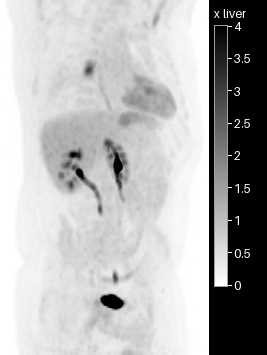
FDG PET of the trunk, maximum intensity projection, right anterior oblique view, rotated 45°, shoulders to thighs, in inverted gray scale.
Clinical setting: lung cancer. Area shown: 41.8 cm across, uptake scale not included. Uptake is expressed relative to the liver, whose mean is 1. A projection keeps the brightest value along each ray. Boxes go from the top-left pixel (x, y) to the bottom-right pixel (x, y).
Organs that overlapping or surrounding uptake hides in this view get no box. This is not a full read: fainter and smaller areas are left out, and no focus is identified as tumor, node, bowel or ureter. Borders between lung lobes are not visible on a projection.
[{"structure": "left lobe of the thyroid", "location": "(120, 0) to (133, 20)", "uptake": "around 0.6 on the scale as projected"}, {"structure": "heart", "location": "(95, 64) to (176, 118)", "uptake": "up to 2.1 x liver"}, {"structure": "liver", "location": "(38, 107) to (154, 200)", "uptake": "around 1.1 on the scale as projected"}, {"structure": "left kidney", "location": "(97, 134) to (132, 193)", "uptake": "peak above the display maximum of 4 x liver"}, {"structure": "right kidney", "location": "(49, 145) to (91, 198)", "uptake": "peak above the display maximum of 4 x liver"}, {"structure": "bladder", "location": "(93, 292) to (130, 310)", "uptake": "peak above the display maximum of 4 x liver"}]
There is a focus of increased uptake in the chest, right of the midline (up to 2.9 x liver), at (82, 59) to (94, 78). A focus of increased uptake lies at the level of the lower neck or upper chest, 17 cm left of the midline, at (152, 14) to (159, 25); up to 1.5 x liver.
Further areas of uptake project over the abdomen or pelvis at (112, 272) to (119, 283) and (97, 204) to (102, 213); highest among them: up to 2.9 x liver.